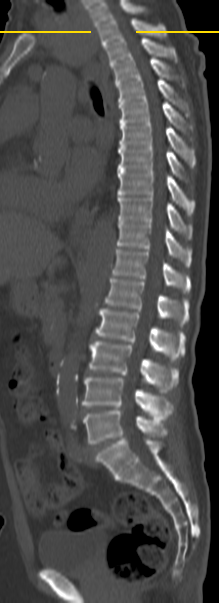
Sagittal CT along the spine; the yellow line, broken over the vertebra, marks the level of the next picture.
Level: T2.
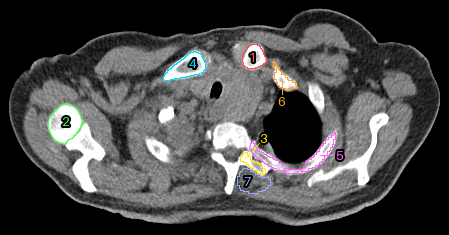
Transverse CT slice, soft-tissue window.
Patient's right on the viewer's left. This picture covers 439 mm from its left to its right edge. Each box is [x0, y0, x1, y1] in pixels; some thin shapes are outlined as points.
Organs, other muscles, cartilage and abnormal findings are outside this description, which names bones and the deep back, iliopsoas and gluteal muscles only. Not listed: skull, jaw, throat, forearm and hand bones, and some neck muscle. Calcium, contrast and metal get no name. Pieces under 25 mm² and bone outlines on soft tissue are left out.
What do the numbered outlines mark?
1: left clavicle
2: right humerus
3: T3
4: right clavicle
5: left rib 3
6: left rib 1
7: left paraspinal muscles
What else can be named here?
T2: [213, 123, 248, 148] and outline 213,154 219,154 229,163 235,163 239,160 242,162 236,169 230,193 225,190 228,184 228,172 224,165 211,156
Left rib 2: [309, 86, 324, 111]
Right rib 1: [159, 109, 172, 122]
Right rib 2: [148, 140, 168, 161]
Sternum: [236, 45, 242, 50]
Left scapula: outline 378,112 388,118 377,131 376,144 367,163 367,180 358,183 357,173 352,172 327,182 311,184 309,180 317,172 326,174 343,167 368,148 371,141 369,122
Right scapula: [66, 123, 105, 191]
Right paraspinal muscles: [191, 163, 225, 190]